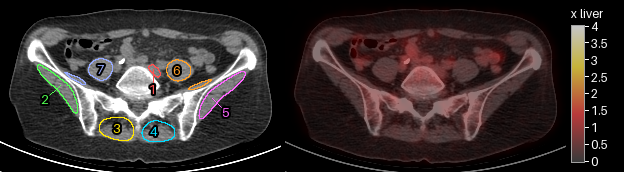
PET/CT with FDG, transverse slice; CT on the left, PET fused with CT on the right.
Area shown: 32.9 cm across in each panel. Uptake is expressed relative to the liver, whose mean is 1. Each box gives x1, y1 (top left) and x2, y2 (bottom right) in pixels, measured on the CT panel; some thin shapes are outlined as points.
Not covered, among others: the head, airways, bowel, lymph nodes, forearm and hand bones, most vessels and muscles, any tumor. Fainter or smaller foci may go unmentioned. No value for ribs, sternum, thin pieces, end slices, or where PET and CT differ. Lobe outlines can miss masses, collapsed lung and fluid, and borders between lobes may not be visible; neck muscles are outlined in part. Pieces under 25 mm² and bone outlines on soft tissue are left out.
Pelvic level.
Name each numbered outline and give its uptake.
1: left iliac vein
2: right gluteus medius, mean uptake 0.2 times the liver's
3: right deep back muscles, mean uptake 0.3 times the liver's
4: left deep back muscles, mean uptake 0.3 times the liver's
5: left gluteus medius, mean uptake 0.2 times the liver's
6: left psoas and iliacus, mean uptake 0.3 times the liver's
7: right psoas and iliacus, mean uptake 0.4 times the liver's
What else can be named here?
Left iliac artery: x1=157 y1=61 x2=165 y2=68
Right iliac artery: x1=117 y1=55 x2=125 y2=63
Right iliac vein: x1=113 y1=63 x2=120 y2=71
Left ilium: outline 245,48 253,54 254,66 250,69 244,68 212,86 199,101 195,125 190,135 181,139 179,115 185,105 185,93 214,82 233,65; mean uptake 0.4 times the liver's
Right ilium: outline 34,40 41,43 50,60 63,74 91,90 96,115 91,135 85,132 80,121 79,103 72,86 50,68 29,58 27,50; mean uptake 0.4 times the liver's
Sacrum: outline 94,91 123,100 128,110 137,117 154,101 178,94 184,94 184,98 161,116 150,112 136,129 136,121 132,117 123,110 114,112 105,109 93,97; mean uptake 0.5 times the liver's
Vertebra: x1=116 y1=67 x2=158 y2=94; mean uptake 0.7 times the liver's